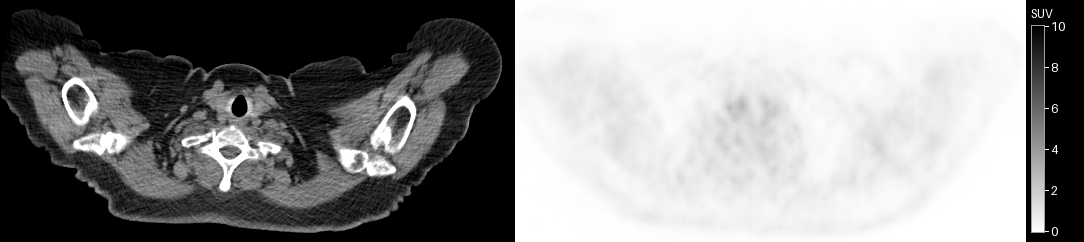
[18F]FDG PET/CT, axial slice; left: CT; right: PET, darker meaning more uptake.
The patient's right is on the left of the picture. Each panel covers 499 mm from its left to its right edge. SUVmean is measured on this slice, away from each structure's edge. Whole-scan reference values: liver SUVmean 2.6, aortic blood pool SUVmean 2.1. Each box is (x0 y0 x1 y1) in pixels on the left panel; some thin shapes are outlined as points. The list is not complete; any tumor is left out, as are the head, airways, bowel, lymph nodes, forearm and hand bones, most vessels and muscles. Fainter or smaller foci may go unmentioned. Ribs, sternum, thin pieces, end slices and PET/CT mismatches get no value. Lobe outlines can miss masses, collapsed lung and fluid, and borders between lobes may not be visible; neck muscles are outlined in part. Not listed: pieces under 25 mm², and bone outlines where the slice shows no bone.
Level of the thoracic inlet.
Structures:
Left thyroid lobe: (252 101 261 116)
Right thyroid lobe: (217 101 225 121)
Left deep back muscles: (234 162 263 187); SUVmean 0.9
Right deep back muscles: (192 157 220 184); SUVmean 1.0
Left clavicle: (334 145 367 170); SUVmean 0.8
Right clavicle: (105 131 138 152); SUVmean 1.0
Left humerus: (370 97 414 156); SUVmean 0.8
Right humerus: (62 78 99 126); SUVmean 0.8
Left scapula: (366 151 394 176); SUVmean 0.9
Right scapula: (74 131 105 155); SUVmean 0.9
Vertebra: outline 221,131 242,134 249,147 260,148 265,153 262,159 244,158 240,161 231,171 228,189 220,187 224,176 220,162 208,153 195,150 211,144; SUVmean 1.4
Right rib: (183 134 210 146)
Left rib: (258 142 279 152)